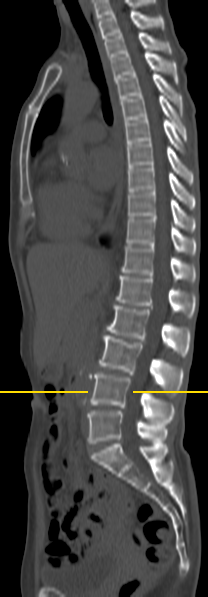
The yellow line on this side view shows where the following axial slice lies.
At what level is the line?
The line runs through the body of L4.
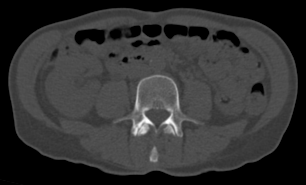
Axial CT, bone window.
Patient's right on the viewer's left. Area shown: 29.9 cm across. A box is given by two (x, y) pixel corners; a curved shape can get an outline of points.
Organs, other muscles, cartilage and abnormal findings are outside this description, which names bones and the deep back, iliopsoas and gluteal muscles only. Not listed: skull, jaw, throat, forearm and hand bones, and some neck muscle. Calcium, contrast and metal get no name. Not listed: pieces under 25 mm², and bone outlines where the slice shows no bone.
Part of L3: (150, 147)-(157, 161) and (138, 124)-(148, 134) and (164, 125)-(174, 134). L4 at outline (152, 75) (171, 78) (177, 87) (180, 111) (202, 123) (183, 120) (180, 124) (182, 135) (176, 135) (171, 123) (160, 126) (170, 115) (165, 108) (146, 109) (143, 114) (154, 126) (143, 123) (137, 134) (133, 134) (133, 122) (129, 118) (113, 123) (133, 111) (136, 85). The left paraspinal muscles are at (163, 129)-(225, 165). Right paraspinal muscles: (84, 127)-(149, 166). Left psoas muscle: (184, 79)-(211, 117). The right psoas muscle is at (96, 79)-(129, 115).